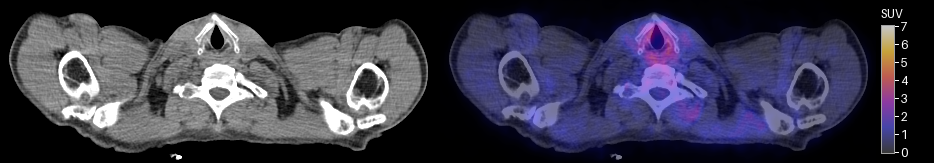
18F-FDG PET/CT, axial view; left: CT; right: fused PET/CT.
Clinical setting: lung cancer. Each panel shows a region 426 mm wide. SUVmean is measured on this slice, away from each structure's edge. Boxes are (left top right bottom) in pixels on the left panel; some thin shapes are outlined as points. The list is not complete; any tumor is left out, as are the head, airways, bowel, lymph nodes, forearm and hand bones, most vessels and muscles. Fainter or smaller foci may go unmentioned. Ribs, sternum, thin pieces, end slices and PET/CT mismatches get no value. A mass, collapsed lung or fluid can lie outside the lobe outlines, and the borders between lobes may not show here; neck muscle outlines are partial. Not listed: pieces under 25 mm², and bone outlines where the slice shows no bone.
Level of the lower cervical spine.
The left deep back muscles (part) are at (225 102 251 126), SUVmean about 1.5. Right deep back muscles (part), (183 101 210 124), SUVmean about 0.8. Left clavicle (321 102 353 133): SUVmean about 0.5. Right clavicle, (93 103 118 126), SUVmean about 0.9. The left humerus is at (347 62 387 110), SUVmean about 0.4. Right humerus (59 50 97 100): SUVmean about 0.4. Left scapula, (356 111 384 127), SUVmean about 0.4. The right scapula is at (63 100 95 118), SUVmean about 0.7. Vertebrae (parts of two levels) (205 64 233 75) and outline 226,76 233,76 236,86 250,91 253,97 231,101 222,108 218,118 204,98 198,95 180,97 185,84 199,87 203,78 221,81: SUVmean about 1.6. Left rib at (240 76 265 97).
There is a focus of increased uptake in the lower neck, near the midline, next to the spine (peak SUV 3.4 in this picture), at (206 33 234 65). A focus of increased uptake lies in the lower neck, near the midline, in front of the spine, at (202 24 224 45); peak SUV 3.3 in this picture.